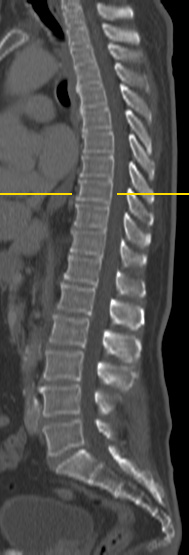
Sagittal CT along the spine; the yellow line, broken over the vertebra, marks the level of the next picture.
Level: T9.
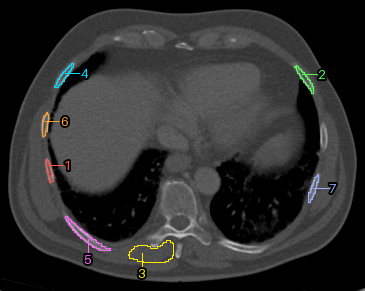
Axial CT, bone window.
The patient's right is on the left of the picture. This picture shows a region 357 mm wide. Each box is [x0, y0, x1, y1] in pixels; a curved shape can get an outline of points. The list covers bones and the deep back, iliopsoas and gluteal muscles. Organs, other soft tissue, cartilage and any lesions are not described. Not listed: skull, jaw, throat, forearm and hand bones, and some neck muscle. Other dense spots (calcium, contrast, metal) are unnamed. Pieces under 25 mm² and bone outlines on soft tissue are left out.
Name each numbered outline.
1: right 8th rib
2: left 6th rib
3: right deep back muscles
4: right 6th rib
5: right 9th rib
6: right 7th rib
7: left 8th rib
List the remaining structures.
Part of T8: [176, 243, 181, 256]
T9 vertebra: [148, 182, 210, 247]
Left 7th rib: [320, 123, 327, 150]
Left 9th rib: [217, 237, 265, 252] and [199, 215, 204, 223]
Sternum: [177, 43, 191, 49]
Left deep back muscles: [185, 239, 227, 262]